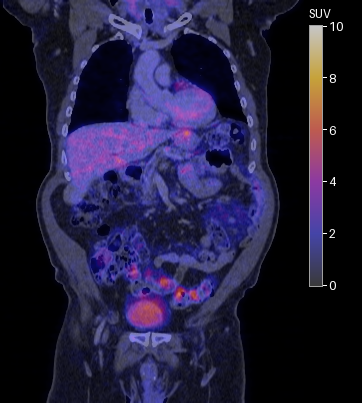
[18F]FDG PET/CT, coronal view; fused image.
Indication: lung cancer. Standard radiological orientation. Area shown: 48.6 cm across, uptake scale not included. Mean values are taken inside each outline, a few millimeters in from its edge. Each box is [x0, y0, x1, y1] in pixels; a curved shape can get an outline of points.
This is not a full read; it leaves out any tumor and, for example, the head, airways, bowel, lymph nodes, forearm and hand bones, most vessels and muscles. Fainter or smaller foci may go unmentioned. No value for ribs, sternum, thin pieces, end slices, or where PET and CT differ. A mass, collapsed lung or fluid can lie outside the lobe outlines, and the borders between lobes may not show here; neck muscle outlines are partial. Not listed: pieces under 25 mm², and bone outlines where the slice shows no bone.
The plane lies in the middle of the trunk.
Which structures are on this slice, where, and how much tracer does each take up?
[{"structure": "urinary bladder", "location": "[127, 302, 161, 327]", "uptake": "peak SUV 5.8 in this picture"}, {"structure": "liver", "location": "[63, 122, 175, 203]", "uptake": "SUVmean 2.8"}, {"structure": "right middle lobe", "location": "[68, 92, 127, 130]", "uptake": "SUVmean 0.5, well below the liver"}, {"structure": "left upper lobe", "location": "[172, 34, 245, 121]", "uptake": "SUVmean 0.5, well below the liver"}, {"structure": "right upper lobe", "location": "[76, 41, 130, 96]", "uptake": "SUVmean 0.4, well below the liver"}, {"structure": "pancreas", "location": "outline 161,146 170,146 182,152 188,152 191,155 189,158 184,156 178,158 178,155 166,155 161,158 153,174 155,184 153,200 155,203 142,203 140,197 143,193 139,182 143,183 143,169 157,148", "uptake": "SUVmean 1.6, below the liver"}, {"structure": "stomach", "location": "[173, 131, 200, 151]", "uptake": "SUVmean 2.8; within 1 cm of its outline or inside it: peak SUV 5.9 in this picture"}, {"structure": "left thyroid lobe", "location": "[151, 19, 156, 25]"}, {"structure": "myocardium", "location": "outline 184,86 198,86 212,97 216,113 208,125 201,128 179,128 168,121 165,112 182,124 198,124 208,117 208,101 200,93 190,91 183,95 173,95 176,90", "uptake": "SUVmean 2.4, similar to the liver"}, {"structure": "right atrium", "location": "[126, 90, 163, 123]", "uptake": "SUVmean 1.6, below the liver"}, {"structure": "left ventricle", "location": "[162, 92, 208, 123]", "uptake": "SUVmean 2.7, similar to the liver"}, {"structure": "aorta", "location": "[134, 49, 167, 108]", "uptake": "SUVmean 1.8, below the liver"}, {"structure": "left femoral artery", "location": "[201, 330, 203, 340]"}, {"structure": "right femoral artery", "location": "[94, 319, 104, 344]"}, {"structure": "left femoral vein", "location": "[194, 336, 196, 342]"}, {"structure": "right femoral vein", "location": "[101, 326, 108, 342]"}, {"structure": "inferior vena cava", "location": "[137, 124, 146, 128]"}, {"structure": "portal and splenic vein", "location": "[157, 161, 168, 168] and [114, 148, 123, 153] and [154, 171, 156, 175]"}, {"structure": "pulmonary artery", "location": "[154, 64, 168, 83]", "uptake": "SUVmean 1.8, below the liver"}, {"structure": "right iliopsoas", "location": "[81, 306, 91, 325]"}, {"structure": "left pubic bone", "location": "[151, 334, 170, 346]", "uptake": "SUVmean 1.8"}, {"structure": "right pubic bone", "location": "[129, 332, 148, 346]", "uptake": "SUVmean 1.9"}, {"structure": "left clavicle", "location": "[165, 13, 190, 31]", "uptake": "SUVmean 0.9"}, {"structure": "right clavicle", "location": "[109, 15, 140, 36]", "uptake": "SUVmean 1.0"}, {"structure": "right ribs", "location": "[110, 32, 122, 40] and [92, 45, 97, 51] and [81, 62, 85, 66] and [73, 77, 78, 83] and [70, 92, 75, 100] and [65, 107, 71, 115] and [62, 124, 67, 136] and [62, 152, 66, 162] and [65, 172, 69, 179]"}, {"structure": "left ribs", "location": "[184, 28, 198, 35] and [208, 37, 215, 42] and [223, 51, 228, 57] and [230, 66, 235, 72] and [234, 81, 238, 89] and [241, 97, 245, 108] and [247, 116, 252, 126] and [251, 139, 254, 149] and [248, 161, 254, 171]"}]
There is also increased uptake at [175, 287, 184, 299], [159, 277, 167, 286], [189, 291, 196, 299] and [132, 266, 135, 275] (highest among them: peak SUV 6.2 in this picture), outside the named organs.